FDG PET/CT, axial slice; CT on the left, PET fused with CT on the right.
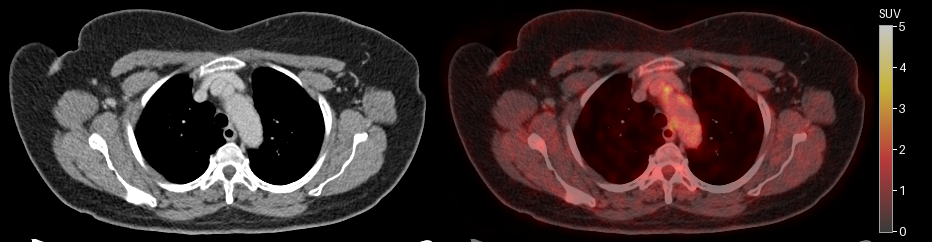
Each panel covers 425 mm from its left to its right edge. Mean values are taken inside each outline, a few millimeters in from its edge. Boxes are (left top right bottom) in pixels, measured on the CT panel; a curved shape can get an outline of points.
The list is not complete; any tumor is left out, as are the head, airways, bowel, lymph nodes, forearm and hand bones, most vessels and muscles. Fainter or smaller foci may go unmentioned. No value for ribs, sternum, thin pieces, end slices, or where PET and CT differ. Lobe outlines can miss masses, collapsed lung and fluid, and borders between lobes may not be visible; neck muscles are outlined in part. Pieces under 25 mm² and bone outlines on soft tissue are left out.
Thoracic level.
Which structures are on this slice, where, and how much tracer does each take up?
| Structure | Location | Uptake |
|---|---|---|
| left lower lobe | (259 177 286 183) | - |
| left upper lobe | (250 69 323 182) | SUVmean 0.5 |
| right upper lobe | (136 75 224 182) | SUVmean 0.5 |
| aorta | (227 95 261 145) | SUVmean 1.7 |
| left deep back muscles | (234 184 259 203) | SUVmean 1.0 |
| right deep back muscles | (196 183 224 203) | SUVmean 1.0 |
| left scapula | outline 357,133 365,133 366,138 356,145 350,161 337,176 324,184 318,194 311,193 313,189 341,170 352,153 353,140 | - |
| right scapula | outline 95,133 104,139 109,159 119,175 130,185 151,195 155,199 154,205 126,199 125,190 105,156 89,144 89,138 | SUVmean 1.1 |
| sternum | (201 57 243 74) | - |
| vertebrae (parts of two levels) | (214 143 244 161) and (200 163 225 188) and (231 163 256 190) and (225 183 233 202) | - |
| right ribs | (142 77 169 105) and (128 127 142 165) and outline 212,158 214,167 200,185 189,190 170,190 160,185 169,184 170,186 194,181 207,170 | - |
| left ribs | (271 66 301 85) and (319 97 330 133) and outline 322,157 315,173 290,191 265,190 257,186 243,169 243,163 247,160 249,169 257,178 274,186 286,186 303,178 | - |